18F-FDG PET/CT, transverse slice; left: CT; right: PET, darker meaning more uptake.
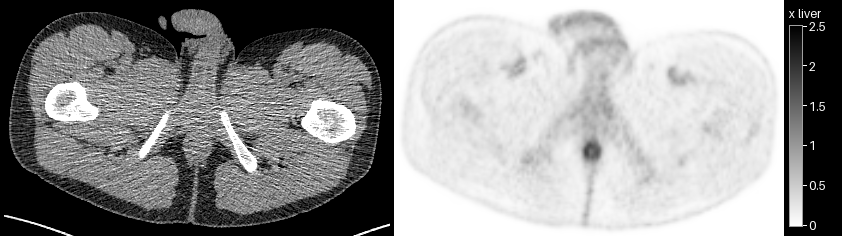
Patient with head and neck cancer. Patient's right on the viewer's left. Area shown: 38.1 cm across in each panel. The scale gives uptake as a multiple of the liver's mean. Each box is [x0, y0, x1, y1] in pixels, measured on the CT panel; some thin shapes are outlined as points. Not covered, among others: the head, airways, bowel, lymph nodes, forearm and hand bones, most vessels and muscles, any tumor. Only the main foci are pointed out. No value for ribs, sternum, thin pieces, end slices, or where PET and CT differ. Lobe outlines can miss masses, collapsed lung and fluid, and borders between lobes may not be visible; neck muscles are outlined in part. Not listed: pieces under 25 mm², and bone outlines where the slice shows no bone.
Pelvis.
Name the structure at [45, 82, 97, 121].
Right femur, mean uptake 0.3 times the liver's.
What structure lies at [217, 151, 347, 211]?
Left gluteus maximus, mean uptake 0.2 times the liver's.
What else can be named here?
Left inferior pubic (ischiopubic) ramus and ischium: outline 221,112 226,114 238,138 254,157 256,167 253,171 247,170 241,163 221,121; mean uptake 0.6 times the liver's
Left femur: [301, 99, 356, 143]; mean uptake 0.3 times the liver's
Right inferior pubic (ischiopubic) ramus and ischium: [140, 113, 168, 156]
Right gluteus maximus: [38, 128, 176, 205]; mean uptake 0.2 times the liver's